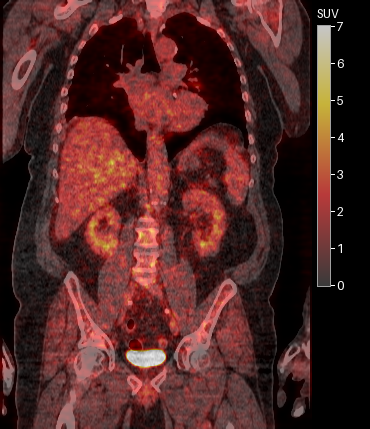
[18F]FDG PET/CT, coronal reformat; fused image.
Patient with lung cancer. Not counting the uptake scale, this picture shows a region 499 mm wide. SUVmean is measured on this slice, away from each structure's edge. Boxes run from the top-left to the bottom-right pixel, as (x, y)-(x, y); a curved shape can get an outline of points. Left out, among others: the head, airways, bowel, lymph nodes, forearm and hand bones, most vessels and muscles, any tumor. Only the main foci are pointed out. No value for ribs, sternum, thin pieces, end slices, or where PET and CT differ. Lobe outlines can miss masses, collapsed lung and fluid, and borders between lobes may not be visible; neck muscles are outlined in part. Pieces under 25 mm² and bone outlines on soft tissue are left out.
The plane lies in the middle of the trunk.
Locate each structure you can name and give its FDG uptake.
The left adrenal gland is at (179, 174)-(182, 179). Right adrenal gland: (127, 178)-(134, 186). Urinary bladder, (126, 352)-(165, 368), peak above SUV 7, the top of the scale. Left kidney (182, 189)-(225, 256): SUVmean 2.6. Right kidney, (84, 206)-(120, 254), SUVmean 3.0. Liver, (54, 118)-(135, 239), SUVmean 2.5. Left lower lobe outline (216, 99) (241, 101) (246, 138) (248, 139) (246, 147) (244, 145) (244, 133) (238, 126) (229, 121) (214, 121) (204, 126) (193, 140) (169, 158) (165, 137) (169, 133) (182, 135) (197, 129) (202, 120) (207, 117) (210, 101) (215, 101): SUVmean 0.3. Right lower lobe (65, 88)-(144, 160): SUVmean 0.6. Right middle lobe: (68, 81)-(114, 96). The left upper lobe is at (163, 13)-(241, 102), SUVmean 0.5. The right upper lobe is at (71, 19)-(142, 87), SUVmean 0.6. The pancreas is at (210, 184)-(215, 186). The spleen is at outline (204, 135) (213, 135) (226, 142) (243, 161) (243, 164) (246, 165) (248, 169) (248, 184) (246, 185) (245, 198) (239, 205) (232, 203) (226, 196) (228, 184) (225, 181) (224, 172) (227, 168) (227, 163) (224, 155) (217, 147) (208, 143) (200, 145) (193, 149) (192, 153) (181, 158) (186, 148), SUVmean 1.9. The stomach is at (177, 154)-(199, 169), SUVmean 1.4. The myocardium is at (169, 92)-(206, 132), SUVmean 1.9. Left atrium (131, 86)-(174, 123): SUVmean 2.2. Right atrium: (135, 114)-(142, 123). Left ventricle, (172, 101)-(192, 121), SUVmean 2.4. The aorta is at (147, 141)-(167, 207) and (157, 37)-(175, 55), SUVmean 2.1. The left iliac vein is at (146, 281)-(162, 299) and (169, 317)-(177, 334), SUVmean 2.1. The right iliac vein is at outline (130, 281) (134, 283) (133, 293) (126, 303) (123, 319) (121, 323) (118, 323) (124, 292), SUVmean 2.0. Inferior vena cava at (134, 116)-(147, 130). Portal and splenic vein: (207, 176)-(215, 183). Pulmonary artery, (120, 73)-(152, 85) and (164, 64)-(180, 76), SUVmean 1.6. Left gluteus medius, (228, 298)-(248, 351), SUVmean 1.4. Right gluteus medius (43, 287)-(67, 362): SUVmean 1.2. Left gluteus minimus (216, 307)-(234, 357): SUVmean 1.3. The right gluteus minimus is at (62, 302)-(78, 353), SUVmean 1.4. Left iliopsoas (162, 227)-(217, 334) and (209, 362)-(225, 396): SUVmean 1.2. Right iliopsoas (82, 223)-(132, 331): SUVmean 1.3. Left ilium and acetabulum outline (224, 279) (230, 279) (234, 283) (235, 293) (221, 307) (210, 333) (209, 344) (194, 352) (187, 368) (183, 366) (179, 368) (172, 362) (176, 348) (185, 335) (195, 332) (202, 323): SUVmean 1.8. The left pubic bone is at (151, 369)-(165, 392), SUVmean 1.6. Right ilium and acetabulum outline (68, 272) (72, 272) (76, 277) (81, 301) (89, 316) (111, 343) (115, 360) (111, 370) (108, 368) (107, 357) (102, 357) (98, 351) (81, 349) (77, 346) (82, 338) (82, 333) (78, 323) (76, 307) (69, 295) (68, 288) (63, 282): SUVmean 1.8. The right pubic bone is at (127, 375)-(141, 394), SUVmean 2.0. Left femur, (190, 350)-(209, 370) and (225, 422)-(234, 428), SUVmean 0.8. Right femur, (73, 347)-(103, 383) and (55, 388)-(75, 428), SUVmean 0.9. Left humerus (251, 0)-(281, 46): SUVmean 1.6. The right humerus is at (12, 51)-(35, 89), SUVmean 0.9. Left scapula (232, 0)-(251, 12): SUVmean 2.0. The right scapula is at (54, 0)-(90, 20), SUVmean 1.4. The vertebrae (parts of six levels) are at (132, 0)-(142, 3) and (145, 0)-(171, 10) and (151, 11)-(160, 16) and (140, 215)-(153, 220) and (135, 229)-(157, 246) and (132, 253)-(157, 271) and (136, 277)-(150, 284), SUVmean 2.6. Right ribs: (108, 15)-(121, 23) and (89, 24)-(96, 35) and (79, 41)-(84, 48) and (70, 56)-(76, 65) and (68, 69)-(73, 78) and (61, 88)-(67, 96) and (61, 103)-(65, 113) and (56, 124)-(60, 132) and (52, 144)-(56, 153) and (53, 169)-(56, 177). Left ribs: (197, 17)-(209, 25) and (216, 30)-(224, 36) and (227, 43)-(232, 50) and (235, 58)-(240, 66) and (240, 77)-(245, 83) and (242, 92)-(246, 100) and (244, 111)-(249, 121) and (249, 135)-(252, 143) and (250, 155)-(254, 162) and (249, 180)-(252, 186).
Increased uptake in or close to the left kidney lies at (200, 242)-(205, 244) and (216, 215)-(218, 218); brightest of these: peak SUV 5.1 in this picture. On PET there is increased uptake at (90, 221)-(95, 228), (90, 232)-(93, 235) and (96, 242)-(112, 248), in or next to the right kidney (highest among them: peak SUV 5.0 in this picture).